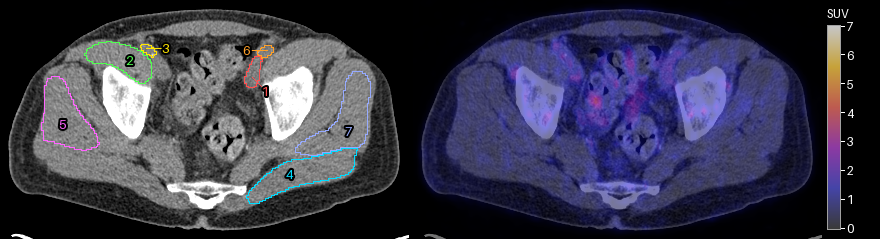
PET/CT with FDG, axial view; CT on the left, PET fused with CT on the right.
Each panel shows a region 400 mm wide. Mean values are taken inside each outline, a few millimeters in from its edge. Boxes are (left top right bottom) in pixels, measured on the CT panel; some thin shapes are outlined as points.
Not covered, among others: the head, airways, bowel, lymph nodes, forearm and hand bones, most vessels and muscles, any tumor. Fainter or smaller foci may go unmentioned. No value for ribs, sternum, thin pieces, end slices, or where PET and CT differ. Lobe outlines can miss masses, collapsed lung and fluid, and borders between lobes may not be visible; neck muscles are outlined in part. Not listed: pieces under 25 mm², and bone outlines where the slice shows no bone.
The slice passes through the pelvis.
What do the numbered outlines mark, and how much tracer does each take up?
1: left external iliac vein, mean SUV 1.7
2: right iliopsoas muscle, mean SUV 0.9
3: right external iliac or femoral artery
4: left gluteus maximus, mean SUV 0.5
5: right gluteus medius, mean SUV 0.7
6: left external iliac or femoral artery
7: left gluteus medius, mean SUV 0.7
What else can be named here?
Right external iliac vein: (152 55 168 80)
Right gluteus maximus: outline 41,141 133,162 159,179 167,190 168,200 160,203 125,184 58,171 41,155; mean SUV 0.6
Left gluteus minimus: outline 334,68 339,68 342,75 333,109 324,123 303,134 301,128; mean SUV 1.0
Right gluteus minimus: outline 75,71 82,71 85,75 94,98 116,127 116,134 98,127 81,109 72,90; mean SUV 0.7
Left iliopsoas muscle: (263 41 333 74); mean SUV 0.8
Left iliac bone and acetabulum: (263 67 313 140); mean SUV 1.2
Right iliac bone and acetabulum: (103 67 150 138); mean SUV 1.2
Sacrum: (168 182 245 207); mean SUV 1.0